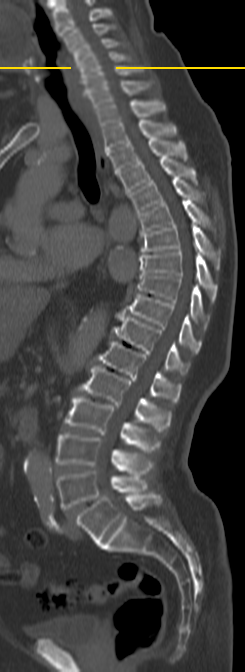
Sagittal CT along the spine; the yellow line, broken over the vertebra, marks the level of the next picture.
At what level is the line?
The slice is at C5.
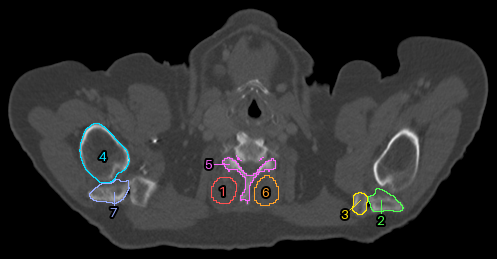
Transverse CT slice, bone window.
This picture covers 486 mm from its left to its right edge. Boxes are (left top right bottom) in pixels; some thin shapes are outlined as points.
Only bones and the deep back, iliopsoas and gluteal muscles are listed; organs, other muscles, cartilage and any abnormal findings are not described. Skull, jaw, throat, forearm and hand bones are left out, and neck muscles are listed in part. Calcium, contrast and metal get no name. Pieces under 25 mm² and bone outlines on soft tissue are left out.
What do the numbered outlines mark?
1: right paraspinal muscles (part)
2: left scapula
3: left clavicle
4: right humerus
5: C6
6: left paraspinal muscles (part)
7: right scapula
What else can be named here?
C5: (234 132 267 160) and (222 144 232 152) and (270 149 278 156)
Right clavicle: (129 176 156 206)
Left humerus: (373 126 419 194)